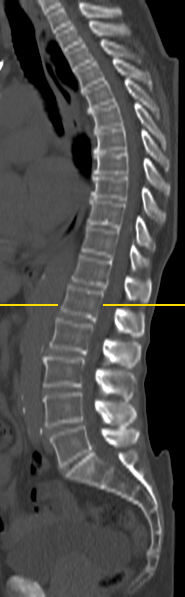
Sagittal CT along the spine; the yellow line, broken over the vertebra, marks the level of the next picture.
The slice is at L1.
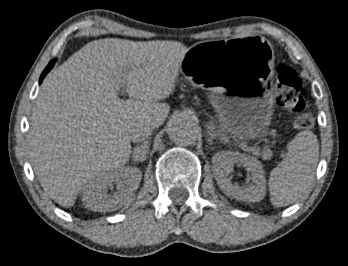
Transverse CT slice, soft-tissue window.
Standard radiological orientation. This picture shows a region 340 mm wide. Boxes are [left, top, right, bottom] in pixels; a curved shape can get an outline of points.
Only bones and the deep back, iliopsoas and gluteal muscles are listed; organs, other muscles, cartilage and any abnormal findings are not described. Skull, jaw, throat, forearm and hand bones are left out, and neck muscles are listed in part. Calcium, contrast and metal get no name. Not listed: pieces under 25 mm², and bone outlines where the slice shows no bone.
| Structure | Location |
|---|---|
| L1 | [151, 147, 215, 217] |
| left rib 8 | [313, 81, 321, 97] |
| left rib 9 | [319, 112, 324, 125] |
| left rib 10 | [317, 159, 326, 177] |
| left rib 11 | [282, 204, 298, 215] |
| left rib 12 | [233, 210, 249, 217] |
| right rib 8 | [30, 82, 38, 97] |
| right rib 9 | [22, 116, 27, 131] |
| right rib 10 | [25, 162, 32, 178] |
| right rib 11 | [54, 209, 70, 220] |
| right rib 12 | [107, 215, 122, 222] |
| left paraspinal muscles | [187, 209, 269, 240] |
| right paraspinal muscles | [88, 212, 172, 243] |
| left psoas muscle | [205, 172, 212, 191] |
| right psoas muscle | [145, 175, 153, 191] |